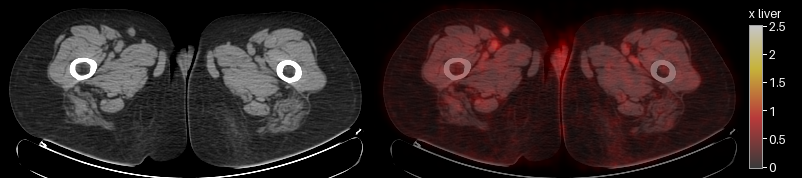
[18F]FDG PET/CT, axial view; left: CT; right: fused PET/CT.
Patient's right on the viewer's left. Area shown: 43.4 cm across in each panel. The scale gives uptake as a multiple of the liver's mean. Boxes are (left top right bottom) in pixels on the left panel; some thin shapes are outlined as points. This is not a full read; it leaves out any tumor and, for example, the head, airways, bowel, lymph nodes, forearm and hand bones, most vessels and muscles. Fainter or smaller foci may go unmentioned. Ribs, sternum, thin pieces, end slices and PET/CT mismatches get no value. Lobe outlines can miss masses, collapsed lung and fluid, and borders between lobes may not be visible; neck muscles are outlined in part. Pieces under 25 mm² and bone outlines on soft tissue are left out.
Upper thighs.
Left gluteus maximus, (269 97 302 130), about 0.3 x liver. Right gluteus maximus, (69 95 102 123), about 0.3 x liver. The left femur is at (277 60 301 82), about 0.3 x liver. Right femur, (69 57 96 80), about 0.4 x liver.